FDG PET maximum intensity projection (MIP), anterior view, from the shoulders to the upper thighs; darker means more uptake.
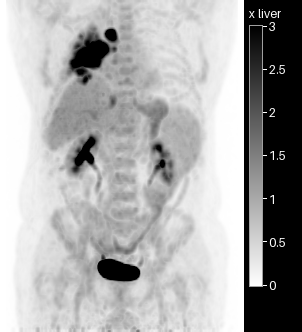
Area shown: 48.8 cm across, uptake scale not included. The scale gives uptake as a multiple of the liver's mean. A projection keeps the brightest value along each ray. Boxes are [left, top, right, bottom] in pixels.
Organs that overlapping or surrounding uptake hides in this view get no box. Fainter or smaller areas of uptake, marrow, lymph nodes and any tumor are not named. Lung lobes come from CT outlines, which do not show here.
| Structure | Location | Uptake |
|---|---|---|
| liver | [46, 74, 152, 152] | projected value about 1.2 x the liver's mean |
| spleen | [147, 101, 198, 172] | projected value about 0.9 x the liver's mean |
| right kidney | [64, 129, 104, 182] | peak over 3 x liver, where the scale ends |
| left kidney | [144, 134, 177, 192] | peak over 3 x liver, where the scale ends |
| urinary bladder | [96, 259, 140, 282] | peak over 3 x liver, where the scale ends |
An area of increased uptake lies in the chest, right of the midline, covering [66, 26, 117, 85]; peak over 3 x liver, where the scale ends.